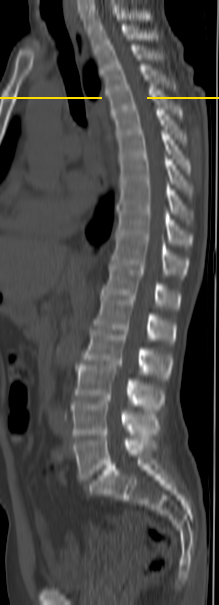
Sagittal CT along the spine; the yellow line, broken over the vertebra, marks the level of the next picture.
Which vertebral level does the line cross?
The line crosses the T5 vertebral body.
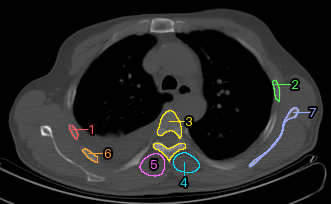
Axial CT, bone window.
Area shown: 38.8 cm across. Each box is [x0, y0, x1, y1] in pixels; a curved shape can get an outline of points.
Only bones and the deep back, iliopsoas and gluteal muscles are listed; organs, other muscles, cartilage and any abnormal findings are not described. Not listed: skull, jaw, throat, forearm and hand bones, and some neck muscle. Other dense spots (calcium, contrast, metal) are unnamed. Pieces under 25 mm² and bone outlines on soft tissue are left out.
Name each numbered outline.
1: right 4th rib
2: left 4th rib
3: T5 vertebra
4: left deep back muscles
5: right deep back muscles
6: right 5th rib
7: left scapula
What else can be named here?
Left 3rd rib: [238, 38, 262, 63]
Left 5th rib: [263, 116, 275, 139]
Left 6th rib: outline 196,152 220,164 242,161 230,169 221,169 202,160
Right 2nd rib: [103, 36, 115, 49]
Right 3rd rib: [68, 87, 74, 107]
Right 6th rib: [121, 143, 150, 169]
Sternum: [149, 18, 175, 32]
Right scapula: outline 43,125 50,127 56,146 64,156 88,172 104,178 101,180 87,179 85,172 79,166 58,152 49,136 41,134 41,126